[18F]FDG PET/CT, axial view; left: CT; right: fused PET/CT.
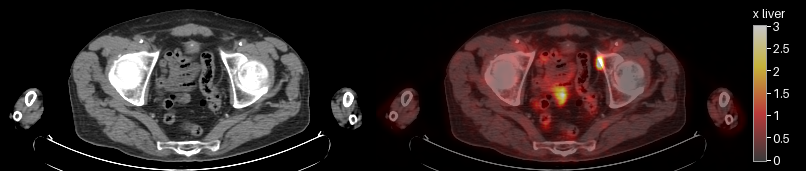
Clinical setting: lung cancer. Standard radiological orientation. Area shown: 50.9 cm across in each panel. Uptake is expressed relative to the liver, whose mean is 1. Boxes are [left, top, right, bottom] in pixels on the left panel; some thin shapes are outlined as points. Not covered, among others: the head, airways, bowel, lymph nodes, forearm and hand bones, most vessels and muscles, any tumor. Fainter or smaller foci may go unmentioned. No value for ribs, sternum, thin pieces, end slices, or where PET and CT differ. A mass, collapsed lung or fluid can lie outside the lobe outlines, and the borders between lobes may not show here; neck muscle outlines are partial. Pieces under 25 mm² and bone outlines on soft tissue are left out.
The slice passes through the pelvis.
Urinary bladder at [190, 46, 196, 50]. Left femoral artery: [239, 39, 246, 45]. Right external iliac or femoral artery: [134, 36, 142, 42]. The left femoral vein is at [233, 43, 238, 48]. Right external iliac or femoral vein: [143, 41, 149, 49]. Left gluteus maximus, outline 294,105 295,113 269,131 250,138 232,149 223,148 223,143 229,133 246,120, mean uptake 0.3 times the liver's. Right gluteus maximus, [88, 107, 155, 152], mean uptake 0.3 times the liver's. Left gluteus medius [272, 75, 296, 108]: mean uptake 0.2 times the liver's. Right gluteus medius [74, 66, 103, 106]: mean uptake 0.3 times the liver's. The left gluteus minimus is at outline 284,67 286,76 282,85 270,99 264,100. The right gluteus minimus is at outline 96,63 119,98 108,94 95,79 94,65, mean uptake 0.4 times the liver's. The left iliopsoas is at [240, 42, 273, 57], mean uptake 0.2 times the liver's. Right iliopsoas [102, 36, 140, 52]: mean uptake 0.3 times the liver's. Left ilium, acetabulum and superior pubic ramus [221, 52, 266, 108]: mean uptake 0.4 times the liver's outside the focus. The right ilium and acetabulum are at [110, 51, 158, 105], mean uptake 0.5 times the liver's. Sacrum: [157, 141, 219, 155]. Left femur, [238, 60, 268, 89], mean uptake 0.1 times the liver's. The right femur is at [119, 62, 138, 79].
A focus of increased uptake lies at the edge of the left hip bone, at [220, 57, 226, 68]; peak above 3 times the liver's mean, the top of the scale.
There is increased uptake at [180, 88, 189, 102] (peak above 3 times the liver's mean, the top of the scale).